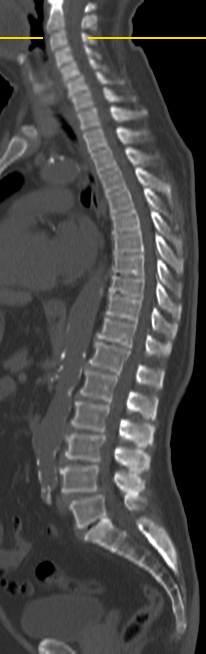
The yellow line on this side view shows where the following axial slice lies.
Level: C3.
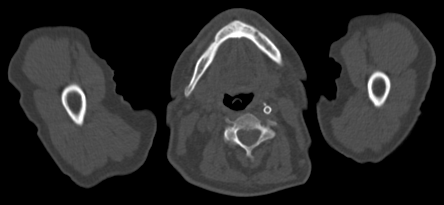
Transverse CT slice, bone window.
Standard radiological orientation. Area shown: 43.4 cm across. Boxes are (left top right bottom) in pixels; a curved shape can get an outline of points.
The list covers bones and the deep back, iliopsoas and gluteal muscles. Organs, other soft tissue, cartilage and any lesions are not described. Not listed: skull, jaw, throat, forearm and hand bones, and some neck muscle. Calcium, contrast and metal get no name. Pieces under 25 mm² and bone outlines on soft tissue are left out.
Structures:
- C3 vertebra: outline 244,114 254,115 261,126 266,126 267,120 275,122 269,126 274,136 252,148 252,159 247,156 245,148 224,141 224,131 233,125 226,118 234,122
- Left humerus: (367 69 390 107)
- Right humerus: (61 81 86 125)